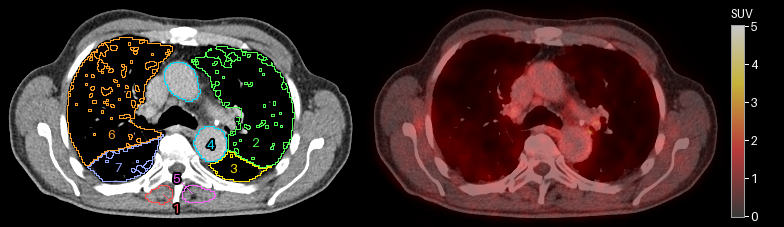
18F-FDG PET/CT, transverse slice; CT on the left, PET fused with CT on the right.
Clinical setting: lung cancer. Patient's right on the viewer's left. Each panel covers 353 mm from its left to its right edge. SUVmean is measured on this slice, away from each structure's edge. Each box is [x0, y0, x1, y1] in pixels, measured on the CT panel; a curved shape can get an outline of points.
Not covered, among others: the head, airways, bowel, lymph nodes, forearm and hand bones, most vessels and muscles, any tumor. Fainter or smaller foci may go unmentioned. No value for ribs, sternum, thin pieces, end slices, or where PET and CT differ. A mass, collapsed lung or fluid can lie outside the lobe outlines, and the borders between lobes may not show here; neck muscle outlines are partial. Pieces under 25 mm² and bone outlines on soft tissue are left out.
The slice passes through the chest.
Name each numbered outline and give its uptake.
1: right paraspinal muscles, mean SUV 0.9
2: upper lobe of the left lung, mean SUV 0.6
3: lower lobe of the left lung, mean SUV 0.9
4: aorta, mean SUV 1.2
5: left paraspinal muscles, mean SUV 0.7
6: upper lobe of the right lung, mean SUV 0.7
7: lower lobe of the right lung, mean SUV 1.0
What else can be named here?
Left scapula: outline 318,138 321,138 323,143 319,148 310,152 305,171 269,204 272,196 303,170 309,145
Right scapula: outline 40,123 49,127 53,156 64,174 74,182 78,194 53,163 48,140 38,132 37,128
Sternum: [169, 27, 197, 44]
Vertebrae (parts of two levels): [161, 134, 194, 156] and outline 165,160 172,162 166,168 170,174 175,176 174,181 169,178 164,179 147,192 144,190 145,185 151,177 162,170 and [181, 162, 210, 187] and [175, 183, 183, 202]
Right ribs: [68, 46, 90, 79] and [61, 117, 67, 147] and outline 157,154 161,160 159,169 137,192 107,195 99,190 98,186 124,185 139,179 153,166 and [71, 159, 83, 176]
Left ribs: [241, 43, 249, 48] and [288, 80, 298, 118] and [290, 136, 298, 153] and outline 196,156 199,164 217,178 250,186 252,190 236,192 226,188 215,188 211,181 193,166 192,160 and [276, 160, 287, 173]